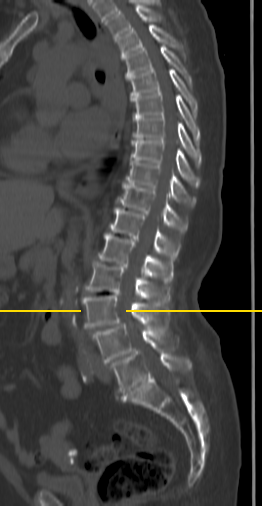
Sagittal CT along the spine; the yellow line, broken over the vertebra, marks the level of the next picture.
The line runs through the body of L3.
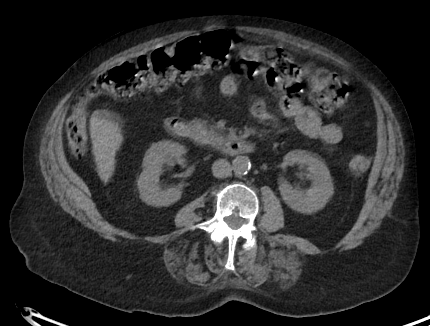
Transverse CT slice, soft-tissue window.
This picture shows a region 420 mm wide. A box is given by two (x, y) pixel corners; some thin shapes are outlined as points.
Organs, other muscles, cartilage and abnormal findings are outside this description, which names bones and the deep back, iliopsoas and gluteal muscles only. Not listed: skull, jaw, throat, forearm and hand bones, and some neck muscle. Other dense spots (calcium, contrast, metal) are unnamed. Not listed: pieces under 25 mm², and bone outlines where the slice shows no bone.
Part of L2 at (216, 234)-(223, 240). The L3 vertebra is at outline (234, 184) (243, 185) (254, 193) (257, 212) (252, 220) (249, 240) (241, 235) (235, 240) (231, 269) (226, 267) (228, 237) (217, 233) (212, 238) (209, 231) (196, 226) (214, 217) (219, 193). Left paraspinal muscles at (237, 243)-(297, 285). The right paraspinal muscles are at (164, 239)-(224, 285). Left psoas muscle at (261, 189)-(282, 230). Right psoas muscle at (176, 196)-(204, 228).